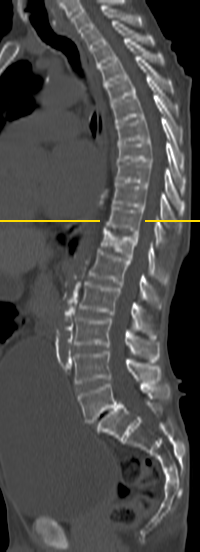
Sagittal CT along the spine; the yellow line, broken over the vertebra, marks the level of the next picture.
The slice is at T11.
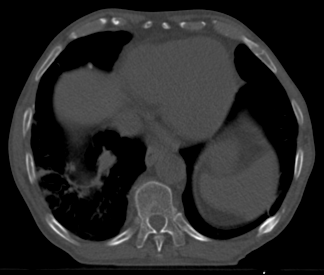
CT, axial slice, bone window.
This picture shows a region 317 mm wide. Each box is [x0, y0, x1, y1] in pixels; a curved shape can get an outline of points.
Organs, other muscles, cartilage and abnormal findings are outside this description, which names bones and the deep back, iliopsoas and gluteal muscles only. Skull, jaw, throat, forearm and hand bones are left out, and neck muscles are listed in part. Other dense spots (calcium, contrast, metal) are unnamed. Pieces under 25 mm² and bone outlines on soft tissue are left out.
The part of T10 is at [155, 236, 163, 252]. The T11 vertebra is at [135, 180, 183, 247]. Left 7th rib at [254, 50, 276, 72]. Left 8th rib at [292, 99, 302, 122]. Left 9th rib at [295, 148, 302, 176]. Left 10th rib: [258, 210, 283, 235]. The left 11th rib is at [176, 213, 211, 241]. Right 7th rib at [35, 46, 62, 79]. Right 8th rib: [23, 106, 32, 135]. The right 9th rib is at [26, 153, 34, 181]. Right 10th rib at [46, 214, 76, 242]. Right 11th rib: [106, 229, 133, 246]. The left deep back muscles are at [163, 240, 223, 258]. The right deep back muscles are at [112, 242, 154, 256].